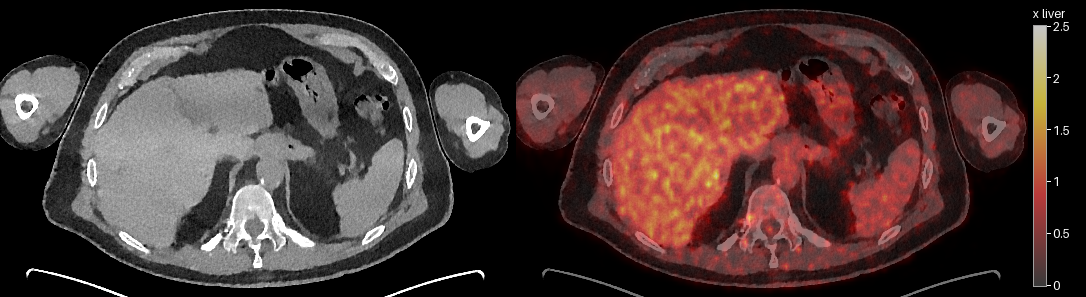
[18F]FDG PET/CT, axial view; left: CT; right: fused PET/CT.
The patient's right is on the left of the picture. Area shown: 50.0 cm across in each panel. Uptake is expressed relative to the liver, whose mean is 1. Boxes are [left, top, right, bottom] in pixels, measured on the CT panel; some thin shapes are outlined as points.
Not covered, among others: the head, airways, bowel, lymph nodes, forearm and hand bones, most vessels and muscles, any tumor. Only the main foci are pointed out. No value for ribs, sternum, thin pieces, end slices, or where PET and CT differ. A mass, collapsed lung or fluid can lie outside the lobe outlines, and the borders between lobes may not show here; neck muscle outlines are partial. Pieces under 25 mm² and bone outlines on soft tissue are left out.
Abdominal level.
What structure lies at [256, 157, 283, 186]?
Aorta, about 0.8 x liver.
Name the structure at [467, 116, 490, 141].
Left humerus, about 0.2 x liver.
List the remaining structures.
Liver: [95, 68, 272, 245]; here 1.0 times the whole liver's mean
Stomach with its contents: [259, 54, 337, 136] and [272, 133, 309, 158]; about 0.6 x liver
Right ribs: [95, 105, 106, 128] and [87, 160, 96, 187] and [120, 232, 148, 253] and [200, 235, 221, 250]
Left paraspinal muscles: [263, 246, 327, 268]; about 0.4 x liver
Left ribs: [383, 66, 397, 84] and [403, 108, 411, 131] and [406, 160, 416, 188] and [277, 217, 282, 227] and [360, 226, 382, 245] and [285, 229, 315, 246]
IVC: [219, 147, 234, 155]
Vertebrae (parts of two levels): [222, 185, 286, 250] and [253, 246, 261, 267]; about 0.6 x liver
Spleen: [335, 139, 404, 236]; about 0.7 x liver
Right paraspinal muscles: [188, 248, 251, 270]; about 0.4 x liver
Right humerus: [15, 93, 37, 118]; about 0.3 x liver
Portal or splenic vein: [189, 108, 206, 130] and [341, 165, 354, 175]